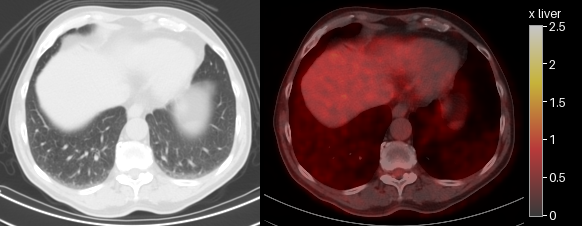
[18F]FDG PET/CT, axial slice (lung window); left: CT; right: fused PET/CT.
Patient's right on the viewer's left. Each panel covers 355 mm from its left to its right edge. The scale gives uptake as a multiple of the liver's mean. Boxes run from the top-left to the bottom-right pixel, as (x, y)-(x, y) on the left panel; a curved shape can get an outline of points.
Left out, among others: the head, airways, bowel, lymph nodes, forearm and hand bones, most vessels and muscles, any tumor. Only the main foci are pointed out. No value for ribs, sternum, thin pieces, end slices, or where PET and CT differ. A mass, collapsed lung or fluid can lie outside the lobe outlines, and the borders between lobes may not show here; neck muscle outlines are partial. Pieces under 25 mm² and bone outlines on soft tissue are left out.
Level of the lung bases and upper abdomen.
| Structure | Location | Uptake |
|---|---|---|
| liver | (38, 47)-(121, 120) | mean uptake on this slice 0.8 times the whole liver's mean |
| lower lobe of the left lung | (145, 80)-(235, 178) | about 0.3 x liver |
| lower lobe of the right lung | (26, 42)-(126, 188) | about 0.4 x liver |
| middle lobe of the right lung | outline (86, 24) (94, 24) (94, 30) (87, 34) (67, 34) (59, 44) (55, 44) (53, 52) (52, 50) (48, 52) (39, 60) (60, 35) | - |
| upper lobe of the left lung | (192, 44)-(230, 85) | about 0.1 x liver |
| heart muscle | (151, 47)-(196, 94) | about 0.4 x liver |
| left ventricle | (174, 54)-(187, 67) | - |
| right ventricle | (126, 39)-(176, 73) | about 0.5 x liver |
| aorta | (125, 118)-(148, 140) | about 0.4 x liver |
| IVC | (101, 86)-(128, 106) | about 0.7 x liver |
| left paraspinal muscles | (140, 182)-(188, 202) | about 0.2 x liver |
| right paraspinal muscles | (86, 186)-(131, 206) | about 0.3 x liver |
| vertebra | (116, 155)-(151, 169) and outline (148, 176) (150, 176) (151, 179) (141, 184) (136, 194) (129, 184) (122, 183) (117, 179) (119, 177) (121, 179) (129, 178) (131, 180) (137, 180) (140, 177) (145, 178) | - |
| right ribs | (37, 44)-(48, 57) and (21, 82)-(27, 98) and (21, 124)-(27, 143) and (35, 166)-(49, 181) and (80, 185)-(102, 193) | - |
| left ribs | (214, 47)-(226, 59) and (232, 83)-(238, 97) and (236, 116)-(240, 133) and (216, 156)-(231, 174) and (172, 180)-(196, 185) | - |